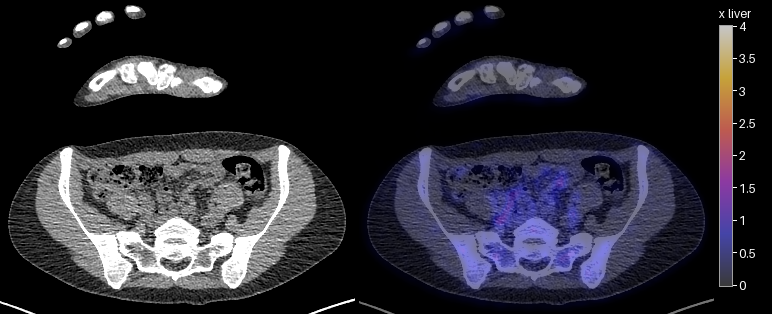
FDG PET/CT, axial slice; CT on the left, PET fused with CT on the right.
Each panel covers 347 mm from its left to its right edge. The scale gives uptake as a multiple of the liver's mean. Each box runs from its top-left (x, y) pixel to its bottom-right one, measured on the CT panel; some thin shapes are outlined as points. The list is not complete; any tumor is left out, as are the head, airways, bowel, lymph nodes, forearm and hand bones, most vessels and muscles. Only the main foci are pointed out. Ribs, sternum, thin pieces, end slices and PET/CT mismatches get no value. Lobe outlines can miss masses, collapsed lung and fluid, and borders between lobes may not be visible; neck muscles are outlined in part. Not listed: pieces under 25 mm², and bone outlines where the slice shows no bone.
Pelvis.
Right iliac artery: (139, 194) to (149, 204). The left iliac vein is at (204, 211) to (223, 226). Right iliac vein: (139, 205) to (150, 216). The left deep back muscles are at (182, 276) to (216, 289). The right deep back muscles are at (134, 274) to (169, 287), mean uptake 0.2 times the liver's. Left gluteus maximus: outline (276, 251) (283, 253) (275, 263) (271, 264) (263, 272) (250, 275) (251, 268) (254, 265) (260, 264) (262, 260). Right gluteus maximus at (73, 256) to (99, 275). Left gluteus medius, outline (299, 165) (306, 168) (312, 182) (312, 215) (283, 246) (260, 263) (253, 264) (251, 259) (257, 243) (290, 201) (294, 170), mean uptake 0.2 times the liver's. The right gluteus medius is at outline (42, 179) (49, 183) (56, 201) (81, 235) (95, 248) (101, 262) (99, 266) (77, 255) (43, 226) (36, 210) (36, 190), mean uptake 0.2 times the liver's. Right gluteus minimus: (53, 165) to (61, 204). Left iliacus outline (273, 159) (278, 163) (280, 173) (280, 198) (260, 226) (250, 232) (240, 232) (237, 227) (240, 223) (270, 193): mean uptake 0.2 times the liver's. Left psoas (213, 183) to (243, 212): mean uptake 0.3 times the liver's. The right iliacus is at outline (73, 176) (78, 179) (82, 199) (112, 219) (116, 223) (115, 229) (93, 229) (80, 216) (71, 201), mean uptake 0.2 times the liver's. Right psoas, (107, 190) to (138, 216), mean uptake 0.3 times the liver's. The left ilium is at outline (281, 145) (289, 150) (286, 199) (263, 235) (253, 243) (246, 272) (238, 286) (230, 287) (222, 278) (222, 265) (233, 255) (237, 237) (258, 233) (267, 224) (281, 198) (277, 149), mean uptake 0.7 times the liver's. Right ilium outline (65, 148) (72, 150) (69, 196) (76, 213) (93, 233) (113, 234) (116, 252) (130, 265) (126, 279) (118, 289) (108, 284) (99, 251) (60, 195) (60, 153): mean uptake 0.7 times the liver's. Sacrum, (117, 217) to (232, 279), mean uptake 0.7 times the liver's.